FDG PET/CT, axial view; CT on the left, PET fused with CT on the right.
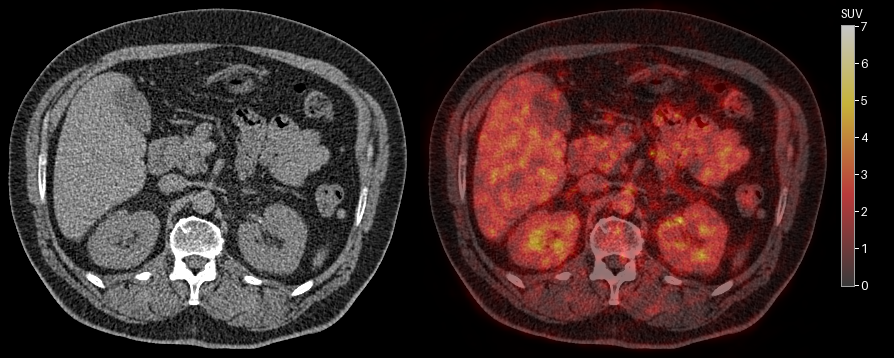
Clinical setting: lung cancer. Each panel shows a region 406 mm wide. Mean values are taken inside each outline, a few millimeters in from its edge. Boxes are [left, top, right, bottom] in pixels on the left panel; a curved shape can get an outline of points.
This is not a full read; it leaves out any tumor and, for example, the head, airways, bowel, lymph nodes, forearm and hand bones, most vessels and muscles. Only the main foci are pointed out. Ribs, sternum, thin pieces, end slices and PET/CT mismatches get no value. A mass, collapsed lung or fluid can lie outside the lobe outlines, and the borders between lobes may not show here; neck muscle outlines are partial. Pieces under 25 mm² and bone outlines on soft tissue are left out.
Abdomen.
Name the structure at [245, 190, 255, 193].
Left adrenal gland.
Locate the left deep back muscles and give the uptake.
At [202, 276, 279, 326]; SUVmean about 1.0.
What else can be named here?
Inferior vena cava: [159, 174, 186, 192]; SUVmean about 1.8
Liver: [53, 73, 146, 238]; SUVmean about 2.5
Stomach: [225, 74, 253, 92]
Left kidney: [237, 204, 306, 273]; SUVmean about 2.6
Pancreas: [174, 127, 209, 173]; SUVmean about 2.2
Left ribs: [357, 189, 367, 223] and [245, 276, 261, 284] and [293, 281, 312, 293]
Right deep back muscles: [110, 277, 186, 316]; SUVmean about 1.0
Vertebrae (parts of two levels): [170, 217, 222, 280] and [179, 268, 210, 304]; SUVmean about 1.8
Right kidney: [88, 210, 159, 267]; SUVmean about 2.9
Spleen: [313, 248, 326, 266]
Gallbladder: [113, 87, 150, 130]; SUVmean about 1.6
Right ribs: [39, 159, 45, 198] and [136, 273, 149, 278] and [86, 274, 102, 286]
Aorta: [193, 190, 215, 213]; SUVmean about 2.6
Increased uptake in or close to the left kidney lies at [279, 252, 284, 258]; peak SUV 4.6 in this picture. On PET there is increased uptake at [109, 236, 120, 249], [115, 231, 122, 235] and [134, 242, 142, 247], in or next to the right kidney (highest among them: peak SUV 4.7 in this picture).